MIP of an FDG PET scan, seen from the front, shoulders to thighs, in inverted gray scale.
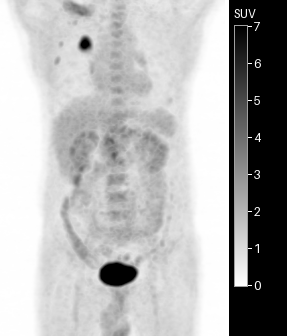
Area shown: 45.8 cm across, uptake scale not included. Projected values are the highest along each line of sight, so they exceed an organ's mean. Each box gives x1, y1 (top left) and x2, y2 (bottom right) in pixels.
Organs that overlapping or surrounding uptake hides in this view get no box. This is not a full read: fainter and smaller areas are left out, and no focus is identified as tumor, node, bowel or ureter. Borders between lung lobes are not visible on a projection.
[{"structure": "heart", "location": "x1=89 y1=59 x2=155 y2=104", "uptake": "peak SUV 2.4 in this picture"}, {"structure": "liver", "location": "x1=51 y1=97 x2=135 y2=189", "uptake": "projected value about SUV 2.0"}, {"structure": "spleen", "location": "x1=134 y1=106 x2=177 y2=140", "uptake": "projected value about SUV 1.8"}, {"structure": "pancreas", "location": "x1=103 y1=127 x2=158 y2=165", "uptake": "projected value about SUV 2.8"}, {"structure": "right kidney", "location": "x1=63 y1=128 x2=100 y2=179", "uptake": "peak SUV 4.0 in this picture"}, {"structure": "left kidney", "location": "x1=135 y1=130 x2=169 y2=177", "uptake": "peak SUV 3.5 in this picture"}, {"structure": "urinary bladder", "location": "x1=97 y1=259 x2=138 y2=288", "uptake": "peak above SUV 7, the top of the scale"}]
There is a focus of increased uptake in the right lung field, in or next to the right upper lobe (peak above SUV 7, the top of the scale), at x1=77 y1=35 x2=92 y2=53. Focal uptake in the chest, right of the midline, at x1=64 y1=1 x2=90 y2=17: peak SUV 4.1 in this picture.